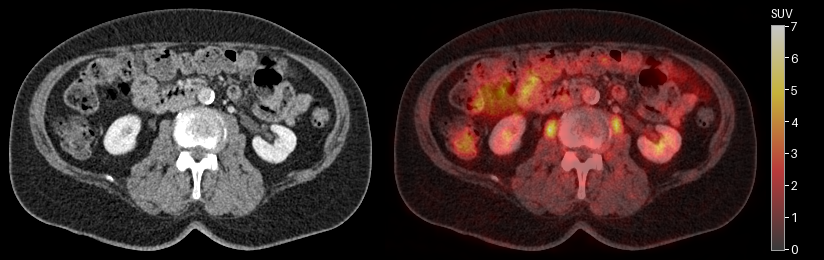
FDG PET/CT, axial view; CT on the left, PET fused with CT on the right.
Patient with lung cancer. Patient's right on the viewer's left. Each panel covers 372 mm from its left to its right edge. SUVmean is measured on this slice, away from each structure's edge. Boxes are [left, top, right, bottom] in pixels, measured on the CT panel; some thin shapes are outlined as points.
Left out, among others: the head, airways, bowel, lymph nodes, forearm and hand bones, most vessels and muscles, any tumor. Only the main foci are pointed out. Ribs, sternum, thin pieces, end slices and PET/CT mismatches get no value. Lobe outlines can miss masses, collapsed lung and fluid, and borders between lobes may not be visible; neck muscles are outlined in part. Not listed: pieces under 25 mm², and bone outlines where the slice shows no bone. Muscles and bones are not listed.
The slice passes through the abdomen.
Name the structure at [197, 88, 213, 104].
Aorta.
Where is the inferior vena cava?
At [171, 98, 193, 110].
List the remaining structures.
Left kidney: [253, 125, 295, 162]; SUVmean 2.8
Right kidney: [103, 115, 139, 153]; SUVmean 2.5
Increased uptake in or close to the left kidney lies at [271, 144, 277, 150]; peak SUV 4.5 in this picture.
There is a focus of increased uptake in the right psoas (peak SUV 6.4 in this picture), at [162, 123, 170, 135]. Focal uptake in the left psoas, at [228, 119, 234, 130]: peak SUV 5.8 in this picture.
There is also increased uptake at [138, 77, 151, 95], [112, 87, 119, 97] and [92, 100, 95, 106] (brightest of these: peak SUV 4.8 in this picture), outside the named organs.